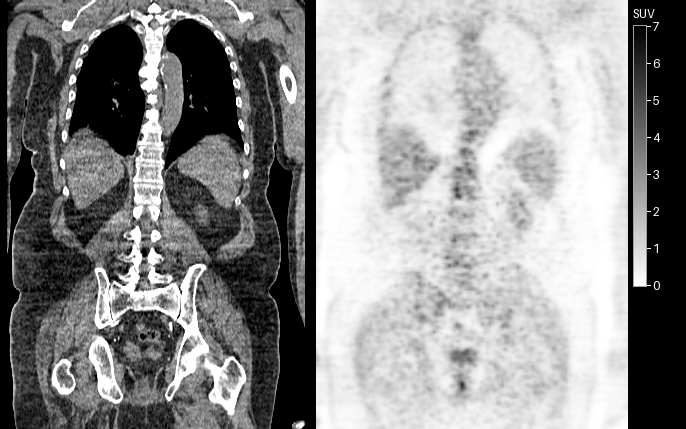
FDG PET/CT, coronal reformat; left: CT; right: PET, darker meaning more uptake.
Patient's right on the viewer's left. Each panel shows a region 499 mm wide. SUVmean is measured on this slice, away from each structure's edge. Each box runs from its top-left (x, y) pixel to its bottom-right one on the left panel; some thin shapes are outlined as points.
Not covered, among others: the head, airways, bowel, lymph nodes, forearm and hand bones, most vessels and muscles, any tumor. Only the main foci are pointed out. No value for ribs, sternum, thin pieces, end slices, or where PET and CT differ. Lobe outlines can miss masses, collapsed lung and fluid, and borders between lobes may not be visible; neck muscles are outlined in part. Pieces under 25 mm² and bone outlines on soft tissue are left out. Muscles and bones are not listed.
The plane lies in the back part of the trunk.
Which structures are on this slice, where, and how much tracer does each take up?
Anatomy and uptake:
Left kidney: (197, 204) to (206, 222)
Liver: (65, 133) to (123, 207); SUVmean 2.3
Left lower lobe: (165, 62) to (242, 168); SUVmean 0.4, well below the liver
Right lower lobe: (69, 54) to (143, 153); SUVmean 0.6, well below the liver
Left upper lobe: (167, 21) to (231, 80); SUVmean 0.5, well below the liver
Right upper lobe: (77, 26) to (142, 80); SUVmean 0.7, well below the liver
Spleen: (177, 137) to (240, 207); SUVmean 1.7, below the liver
Aorta: (160, 52) to (182, 136); SUVmean 1.9, below the liver
There is also increased uptake at (143, 382) to (148, 389) (peak SUV 5.8 in this picture), outside the named organs. Uptake is also increased at (146, 350) to (151, 355) (peak SUV 4.4 in this picture).